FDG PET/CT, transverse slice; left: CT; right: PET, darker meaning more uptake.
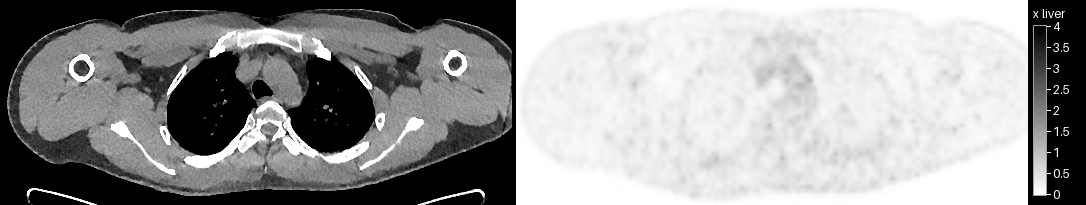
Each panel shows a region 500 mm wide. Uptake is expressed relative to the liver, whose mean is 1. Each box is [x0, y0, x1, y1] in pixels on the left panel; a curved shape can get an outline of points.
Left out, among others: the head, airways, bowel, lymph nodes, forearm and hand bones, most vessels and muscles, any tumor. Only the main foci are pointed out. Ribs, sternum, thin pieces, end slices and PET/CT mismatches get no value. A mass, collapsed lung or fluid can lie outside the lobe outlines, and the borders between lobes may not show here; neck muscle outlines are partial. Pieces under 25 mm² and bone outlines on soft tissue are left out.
Thoracic level.
Structures:
Left lower lobe: [299, 135, 335, 151]
Left upper lobe: [290, 56, 375, 150]; mean uptake 0.3 times the liver's
Right upper lobe: [166, 51, 255, 154]; mean uptake 0.2 times the liver's
Aorta: [262, 57, 301, 107]; mean uptake 0.8 times the liver's
Left deep back muscles: [272, 146, 302, 173]; mean uptake 0.3 times the liver's
Right deep back muscles: [231, 146, 262, 173]; mean uptake 0.3 times the liver's
Left humerus: [444, 49, 467, 75]; mean uptake 0.1 times the liver's
Right humerus: [69, 54, 94, 81]; mean uptake 0.2 times the liver's
Left scapula: outline 414,117 423,120 423,124 417,130 408,131 380,161 362,168 365,163 377,159 379,155 397,142 405,126
Right scapula: outline 118,122 126,126 132,138 155,162 172,169 174,173 166,173 156,167 134,142 116,134 112,130 112,125
Sternum: [236, 28, 302, 49]
Vertebrae (parts of two levels): [272, 103, 281, 108] and outline 258,111 281,120 281,128 297,146 297,154 290,153 280,141 272,142 278,131 272,122 260,126 260,133 268,144 256,142 239,150 239,140 256,127
Right ribs: [209, 32, 236, 57] and [167, 66, 185, 94] and outline 251,115 254,120 252,127 227,156 208,166 193,166 186,162 189,157 206,157 222,151 242,130 and [160, 126, 170, 143]
Left ribs: [309, 38, 330, 60] and [355, 67, 371, 88] and [375, 114, 384, 129] and outline 287,119 296,135 318,153 336,155 361,143 367,143 367,148 342,162 329,162 311,156 300,151 285,129